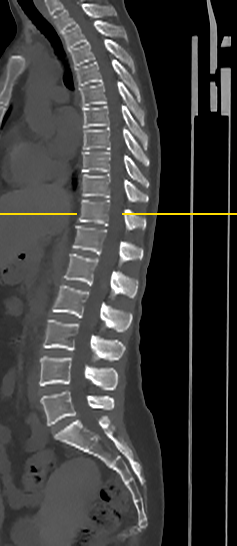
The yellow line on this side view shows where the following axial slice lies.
Level: T11.
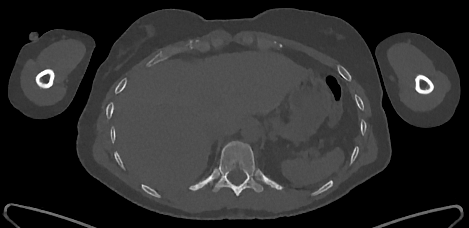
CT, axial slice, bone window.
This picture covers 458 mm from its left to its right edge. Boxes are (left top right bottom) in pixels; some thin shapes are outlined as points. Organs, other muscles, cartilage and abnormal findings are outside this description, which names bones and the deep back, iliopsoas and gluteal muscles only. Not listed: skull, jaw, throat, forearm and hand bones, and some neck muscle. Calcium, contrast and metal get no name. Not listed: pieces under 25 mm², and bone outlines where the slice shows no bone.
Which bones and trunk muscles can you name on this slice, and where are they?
Structures:
T11: (212 141 263 194)
Left rib 6: (338 66 351 82)
Left rib 7: (355 95 363 110)
Left rib 8: (361 120 366 136)
Left rib 9: (349 147 357 165)
Left rib 10: (310 181 331 196)
Left rib 11: (255 170 281 189)
Right rib 5: (145 52 165 66)
Right rib 6: (115 78 126 94)
Right rib 7: (105 103 112 119)
Right rib 8: (110 127 115 143)
Right rib 9: (115 152 124 170)
Right rib 10: (142 184 160 197)
Right rib 11: (190 170 218 190)
Left humerus: (415 74 434 95)
Right humerus: (35 68 55 89)
Left paraspinal muscles: (241 191 300 208)
Right paraspinal muscles: (178 189 234 207)